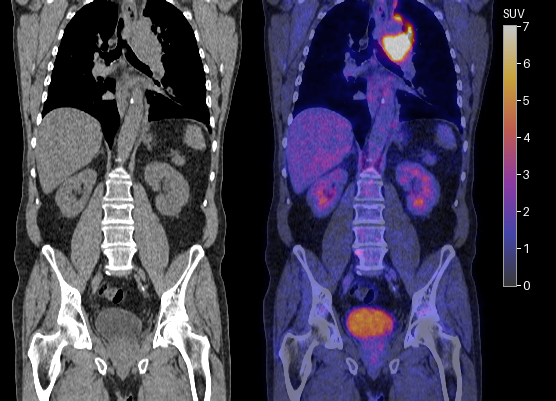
PET/CT with FDG, coronal slice; CT on the left, PET fused with CT on the right.
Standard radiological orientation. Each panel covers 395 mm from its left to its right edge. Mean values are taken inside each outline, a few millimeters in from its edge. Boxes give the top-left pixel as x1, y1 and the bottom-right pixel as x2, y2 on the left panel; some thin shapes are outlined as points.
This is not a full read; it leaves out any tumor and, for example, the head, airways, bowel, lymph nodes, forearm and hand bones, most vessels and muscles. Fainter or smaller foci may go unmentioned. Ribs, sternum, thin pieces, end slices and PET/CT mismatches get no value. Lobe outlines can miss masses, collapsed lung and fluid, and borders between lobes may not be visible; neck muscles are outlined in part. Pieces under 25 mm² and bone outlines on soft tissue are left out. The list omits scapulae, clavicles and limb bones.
The plane lies in the middle of the trunk.
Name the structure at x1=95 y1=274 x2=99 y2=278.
Right iliac or femoral vein.
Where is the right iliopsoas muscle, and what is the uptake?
At x1=52 y1=186 x2=102 y2=288; mean SUV 0.8.
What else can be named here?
Left pelvic bone: outline 194,244 200,245 203,249 203,254 188,275 182,290 182,306 187,318 184,323 171,323 168,327 162,329 160,334 165,337 167,342 165,346 153,348 152,343 157,331 161,310 161,296 164,290 170,289 183,273 188,261 189,249 and x1=138 y1=358 x2=147 y2=374; mean SUV 1.1
Pancreas: x1=172 y1=156 x2=186 y2=166; mean SUV 1.4, below the liver
Left iliopsoas muscle: x1=134 y1=184 x2=189 y2=291; mean SUV 0.8
Right kidney: x1=55 y1=171 x2=94 y2=218; mean SUV 2.2, similar to the liver
Spleen: x1=185 y1=126 x2=206 y2=149; mean SUV 1.3, below the liver
Upper lobe of the right lung: x1=52 y1=0 x2=115 y2=70; mean SUV 0.5, well below the liver
Right ribs: x1=84 y1=0 x2=91 y2=3 and x1=67 y1=13 x2=74 y2=18 and x1=58 y1=30 x2=62 y2=38 and x1=53 y1=47 x2=56 y2=55 and x1=48 y1=62 x2=52 y2=70 and x1=44 y1=75 x2=49 y2=85 and x1=42 y1=92 x2=46 y2=102 and x1=37 y1=114 x2=41 y2=125 and x1=32 y1=137 x2=35 y2=147 and x1=31 y1=169 x2=34 y2=177
Lower lobe of the left lung: x1=146 y1=75 x2=211 y2=130; mean SUV 0.6, well below the liver
Aorta: x1=116 y1=90 x2=143 y2=158 and x1=134 y1=21 x2=153 y2=46; mean SUV 1.5, below the liver
Portal or splenic vein: x1=167 y1=152 x2=176 y2=156
Left gluteus minimus: x1=185 y1=281 x2=204 y2=331; mean SUV 0.9
Left ribs: x1=166 y1=0 x2=173 y2=3 and x1=183 y1=11 x2=190 y2=18 and x1=194 y1=30 x2=198 y2=40 and x1=199 y1=49 x2=203 y2=57 and x1=204 y1=64 x2=207 y2=72 and x1=205 y1=81 x2=210 y2=89 and x1=206 y1=96 x2=210 y2=106 and x1=210 y1=116 x2=212 y2=126 and x1=213 y1=141 x2=215 y2=151 and x1=210 y1=172 x2=212 y2=181 and x1=204 y1=199 x2=205 y2=205
Pulmonary artery: x1=95 y1=66 x2=111 y2=74
Right adrenal: x1=95 y1=148 x2=105 y2=156
Middle lobe of the right lung: x1=47 y1=66 x2=99 y2=89; mean SUV 0.5, well below the liver
Left gluteus medius: x1=194 y1=260 x2=219 y2=327; mean SUV 0.8
Right gluteus medius: x1=21 y1=257 x2=46 y2=336; mean SUV 0.7
Left kidney: x1=144 y1=163 x2=189 y2=216; mean SUV 2.4, above the liver
Left atrium: x1=119 y1=84 x2=126 y2=93
Left iliac or femoral vein: x1=136 y1=268 x2=144 y2=280
Upper lobe of the left lung: x1=144 y1=0 x2=204 y2=80; mean SUV 0.5, well below the liver
Vertebrae (parts of five levels): x1=115 y1=159 x2=119 y2=162 and x1=108 y1=165 x2=129 y2=177 and x1=103 y1=182 x2=132 y2=200 and x1=101 y1=204 x2=133 y2=222 and x1=101 y1=227 x2=135 y2=246 and x1=103 y1=247 x2=135 y2=269; mean SUV 1.6
Liver: x1=34 y1=107 x2=102 y2=194; mean SUV 2.0
Right pelvic bone: outline 45,244 50,245 53,249 55,263 60,273 79,292 79,308 88,332 89,349 76,348 77,334 75,330 71,325 61,325 57,321 58,313 61,310 61,283 54,268 42,252 42,247 and x1=94 y1=358 x2=105 y2=374; mean SUV 1.0
Right gluteus minimus: x1=37 y1=277 x2=59 y2=331; mean SUV 1.1
Stomach with its contents: x1=146 y1=135 x2=153 y2=143
Lower lobe of the right lung: outline 106,81 112,81 112,89 106,89 102,92 102,100 115,101 115,110 118,111 118,128 115,129 115,136 112,137 110,145 108,145 106,135 103,134 103,126 100,125 98,118 93,117 87,111 80,110 74,106 57,104 47,108 40,115 42,105 45,104 45,99 47,98 47,88 50,90 94,88 100,82 105,84; mean SUV 0.6, well below the liver
On PET there is increased uptake at x1=165 y1=201 x2=170 y2=203, in or next to the left kidney (SUV up to 4.4 here).
An area of increased uptake lies in the chest, left of the midline, next to the upper lobe of the left lung and the aorta, covering x1=128 y1=13 x2=163 y2=65; peak above the display maximum of SUV 7. There is a focus of increased uptake in the chest, left of the midline, next to the upper lobe of the left lung (SUV up to 3.6 here), at x1=142 y1=0 x2=146 y2=6.
There is also increased uptake at x1=98 y1=309 x2=138 y2=334 (SUV up to 5.4 here).